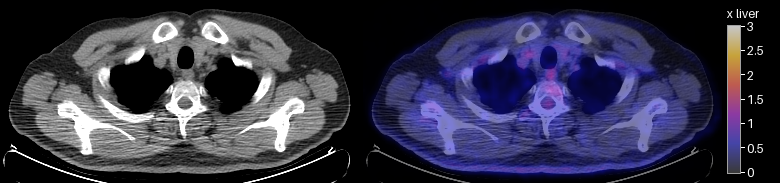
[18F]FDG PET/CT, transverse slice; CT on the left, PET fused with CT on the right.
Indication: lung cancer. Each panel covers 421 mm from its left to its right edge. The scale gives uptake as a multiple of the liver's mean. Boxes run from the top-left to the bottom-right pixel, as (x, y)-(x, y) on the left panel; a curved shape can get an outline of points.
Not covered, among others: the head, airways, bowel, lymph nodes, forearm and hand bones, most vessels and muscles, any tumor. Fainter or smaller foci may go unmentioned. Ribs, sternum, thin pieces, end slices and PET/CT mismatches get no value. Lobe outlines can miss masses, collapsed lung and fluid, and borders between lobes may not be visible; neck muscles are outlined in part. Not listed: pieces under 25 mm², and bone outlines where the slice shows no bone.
Level of the thoracic inlet.
| Structure | Location | Uptake |
|---|---|---|
| left upper lobe | (206, 60)-(256, 112) | mean uptake 0.3 times the liver's |
| right upper lobe | (111, 57)-(170, 111) | mean uptake 0.4 times the liver's |
| left thyroid lobe | (186, 39)-(205, 64) | - |
| right thyroid lobe | (169, 39)-(185, 66) | - |
| left deep back muscles | (187, 115)-(211, 139) | mean uptake 0.5 times the liver's |
| right deep back muscles | (154, 113)-(177, 139) | mean uptake 0.5 times the liver's |
| left clavicle | (203, 23)-(228, 43) | mean uptake 0.3 times the liver's |
| right clavicle | (150, 23)-(176, 42) | mean uptake 0.2 times the liver's |
| left scapula | outline (293, 97) (302, 101) (303, 111) (289, 117) (285, 147) (282, 150) (275, 146) (277, 133) (271, 126) (251, 127) (242, 131) (252, 124) (266, 122) (271, 113) | mean uptake 0.5 times the liver's |
| right scapula | outline (65, 100) (72, 101) (96, 121) (109, 123) (135, 138) (128, 139) (117, 129) (98, 127) (88, 136) (90, 152) (82, 152) (74, 120) (61, 116) (57, 110) (58, 105) | mean uptake 0.6 times the liver's |
| vertebra | outline (179, 84) (194, 86) (199, 102) (207, 108) (186, 121) (183, 127) (184, 136) (178, 116) (166, 108) | - |
| right ribs | (126, 40)-(148, 64) and (98, 68)-(108, 86) and (167, 87)-(171, 92) and outline (103, 101) (126, 113) (150, 117) (134, 122) (120, 118) (111, 112) | - |
| left ribs | (231, 49)-(250, 67) and (254, 78)-(270, 101) and (200, 88)-(204, 94) | - |